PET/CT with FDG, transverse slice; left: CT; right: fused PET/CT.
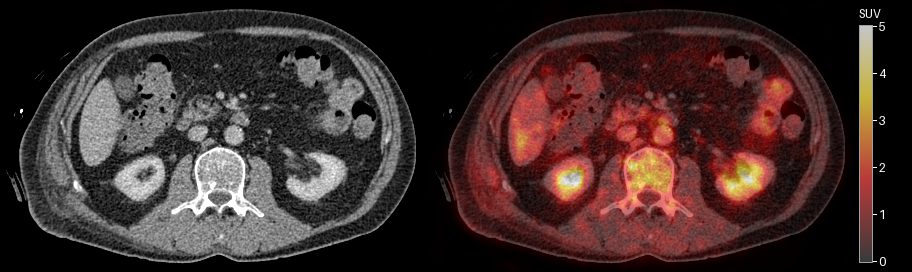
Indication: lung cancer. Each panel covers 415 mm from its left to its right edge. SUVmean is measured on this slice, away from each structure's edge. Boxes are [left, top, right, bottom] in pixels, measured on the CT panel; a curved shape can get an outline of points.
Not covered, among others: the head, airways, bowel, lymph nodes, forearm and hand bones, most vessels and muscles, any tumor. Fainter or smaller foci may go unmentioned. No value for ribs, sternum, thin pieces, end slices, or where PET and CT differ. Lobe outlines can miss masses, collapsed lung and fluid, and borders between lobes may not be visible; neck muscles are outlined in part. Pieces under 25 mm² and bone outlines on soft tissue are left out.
Abdomen.
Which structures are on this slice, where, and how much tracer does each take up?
| Structure | Location | Uptake |
|---|---|---|
| gallbladder | [115, 77, 131, 99] | - |
| left kidney | [286, 152, 345, 200] | mean SUV 2.6 |
| right kidney | [115, 157, 164, 200] | mean SUV 2.5 |
| liver | [78, 78, 120, 165] | mean SUV 1.7 |
| pancreas | [188, 98, 221, 120] | mean SUV 1.3 |
| aorta | [223, 126, 242, 145] | mean SUV 2.0 |
| IVC | [188, 126, 207, 140] | mean SUV 1.9 |
| left paraspinal muscles | [228, 215, 302, 251] | mean SUV 0.9 |
| right paraspinal muscles | [137, 212, 216, 251] | mean SUV 0.8 |
| left psoas muscle | [246, 158, 271, 205] | mean SUV 0.9 |
| right psoas muscle | [169, 158, 193, 200] | mean SUV 1.0 |
| vertebra | [172, 147, 262, 216] | mean SUV 2.8 |
| right rib | [73, 178, 82, 192] | - |
On PET there is increased uptake at [300, 182, 307, 188] and [311, 170, 324, 183], in or next to the left kidney (brightest of these: peak above the display maximum of SUV 5). Increased uptake in or close to the right kidney lies at [130, 171, 150, 186]; peak above the display maximum of SUV 5.